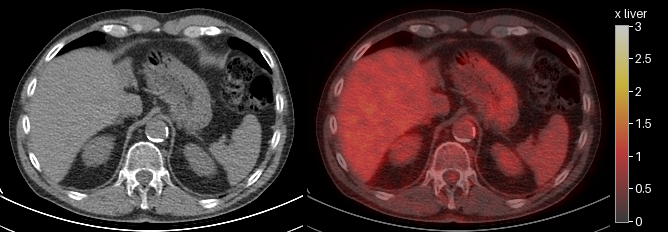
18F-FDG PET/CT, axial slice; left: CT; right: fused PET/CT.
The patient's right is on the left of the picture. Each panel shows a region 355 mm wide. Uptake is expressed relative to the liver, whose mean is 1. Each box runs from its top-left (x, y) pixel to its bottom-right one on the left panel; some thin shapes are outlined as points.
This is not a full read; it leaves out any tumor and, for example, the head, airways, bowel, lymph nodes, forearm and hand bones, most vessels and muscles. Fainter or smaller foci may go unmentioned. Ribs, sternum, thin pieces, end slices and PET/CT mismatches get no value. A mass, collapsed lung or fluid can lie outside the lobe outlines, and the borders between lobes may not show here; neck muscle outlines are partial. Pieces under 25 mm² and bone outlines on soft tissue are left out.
Lower chest and upper abdomen.
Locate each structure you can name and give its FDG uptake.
The right adrenal gland is at (112, 116) to (126, 125). The left kidney is at (185, 144) to (214, 175). Right kidney: (83, 136) to (113, 165). The liver is at (30, 49) to (140, 180), mean uptake on this slice 1.0 times the whole liver's mean. The right middle lobe is at (60, 32) to (102, 51). Left upper lobe at outline (232, 38) (241, 40) (256, 49) (268, 64) (269, 70) (245, 49) (232, 46) (229, 43) (229, 39). Spleen, (209, 114) to (260, 184), mean uptake 0.7 times the liver's. The stomach is at (144, 50) to (211, 130), mean uptake 0.7 times the liver's. Aorta (144, 120) to (168, 140): mean uptake 0.7 times the liver's. Inferior vena cava, (120, 96) to (141, 115), mean uptake 0.7 times the liver's. The left deep back muscles are at (150, 190) to (196, 213), mean uptake 0.3 times the liver's. The right deep back muscles are at (88, 189) to (139, 211), mean uptake 0.4 times the liver's. Vertebrae (parts of two levels), (124, 142) to (163, 194) and (141, 191) to (146, 208), mean uptake 0.6 times the liver's. Right ribs at (46, 45) to (61, 60) and (28, 79) to (35, 95) and (23, 116) to (28, 132) and (29, 153) to (39, 169) and (115, 171) to (125, 184) and (68, 191) to (84, 199). Left ribs at (261, 50) to (273, 67) and (276, 94) to (282, 110) and (272, 131) to (279, 146) and (248, 170) to (261, 184) and (163, 171) to (170, 183) and (200, 199) to (217, 207).